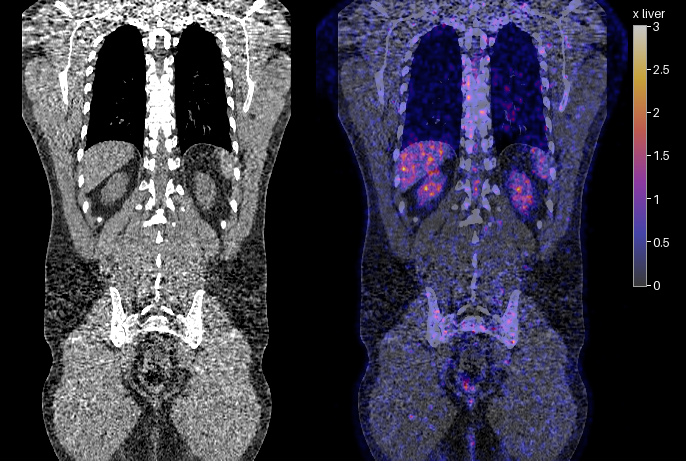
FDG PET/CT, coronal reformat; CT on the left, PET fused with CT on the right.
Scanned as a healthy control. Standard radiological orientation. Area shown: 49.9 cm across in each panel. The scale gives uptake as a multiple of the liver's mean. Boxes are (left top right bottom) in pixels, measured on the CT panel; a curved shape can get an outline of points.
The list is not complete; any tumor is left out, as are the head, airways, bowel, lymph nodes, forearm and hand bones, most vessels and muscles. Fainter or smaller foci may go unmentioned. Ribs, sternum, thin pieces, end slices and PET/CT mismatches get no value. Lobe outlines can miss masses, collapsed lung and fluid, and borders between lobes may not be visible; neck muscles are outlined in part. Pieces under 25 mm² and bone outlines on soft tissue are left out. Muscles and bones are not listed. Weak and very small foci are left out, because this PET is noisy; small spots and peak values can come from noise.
The plane lies in the back part of the trunk.
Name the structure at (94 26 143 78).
Right upper lobe, mean uptake 0.3 times the liver's.
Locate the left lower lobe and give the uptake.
At (175 56 230 154); mean uptake 0.4 times the liver's.
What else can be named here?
Liver: (82 142 132 192); mean uptake on this slice 1.0 times the whole liver's mean
Left kidney: (194 173 216 210)
Right kidney: (100 173 128 205); mean uptake 1.2 times the liver's
Spleen: (214 151 233 179); mean uptake 0.8 times the liver's
Left upper lobe: (178 25 223 75); mean uptake 0.4 times the liver's
Right lower lobe: (85 59 145 154); mean uptake 0.4 times the liver's
On PET there is increased uptake at (108 186 111 189), in or next to the right kidney (peak uptake 2.8 times the liver's mean).